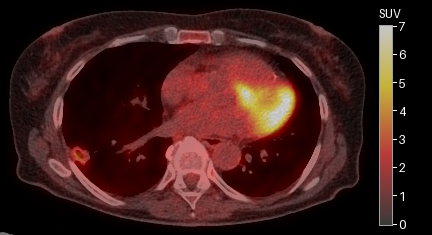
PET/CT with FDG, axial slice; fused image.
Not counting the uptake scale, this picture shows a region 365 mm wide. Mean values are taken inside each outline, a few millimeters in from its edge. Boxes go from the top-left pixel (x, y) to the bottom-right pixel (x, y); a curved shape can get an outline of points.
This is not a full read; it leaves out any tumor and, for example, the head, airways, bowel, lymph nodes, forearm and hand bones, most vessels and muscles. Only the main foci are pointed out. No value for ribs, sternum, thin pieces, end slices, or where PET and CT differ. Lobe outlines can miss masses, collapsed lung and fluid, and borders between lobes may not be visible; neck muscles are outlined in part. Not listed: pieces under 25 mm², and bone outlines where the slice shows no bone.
The slice passes through the chest.
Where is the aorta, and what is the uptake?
At (189, 73) to (225, 102) and (213, 142) to (241, 170); SUVmean 1.9.
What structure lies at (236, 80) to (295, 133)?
Myocardium, SUVmean 4.9.
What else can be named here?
Right deep back muscles: (148, 194) to (187, 215); SUVmean 1.1
Left lower lobe: (223, 139) to (310, 196); SUVmean 0.9
Left ribs: (257, 42) to (265, 47) and (293, 59) to (310, 76) and (319, 96) to (327, 119) and (288, 145) to (319, 193) and outline (211, 166) (229, 187) (245, 198) (245, 201) (228, 195) (210, 179) (208, 171)
Right middle lobe: (62, 43) to (195, 135); SUVmean 0.5
Right ribs: (112, 39) to (128, 45) and (66, 62) to (82, 79) and (54, 99) to (62, 127) and outline (71, 163) (92, 185) (112, 199) (124, 202) (116, 205) (109, 204) (94, 195) (72, 170) and (157, 166) to (174, 189)
Vertebrae (parts of two levels): (179, 140) to (205, 161) and (174, 159) to (192, 173) and (197, 173) to (208, 187) and (174, 176) to (184, 187) and (174, 190) to (204, 207)
Right upper lobe: (120, 43) to (150, 47)
Left atrium: (174, 102) to (244, 136); SUVmean 1.9
Left ventricle: (229, 89) to (281, 121); SUVmean 4.4
Right scapula: (49, 159) to (70, 176)
Left scapula: (306, 178) to (317, 188)
Left upper lobe: (265, 57) to (319, 155); SUVmean 0.7
Right lower lobe: (64, 117) to (170, 196); SUVmean 1.0
Left deep back muscles: (197, 196) to (238, 215); SUVmean 1.2
Sternum: (177, 30) to (209, 42)
Right atrium: (162, 62) to (190, 102); SUVmean 1.8
Right ventricle: (214, 53) to (275, 82); SUVmean 1.9